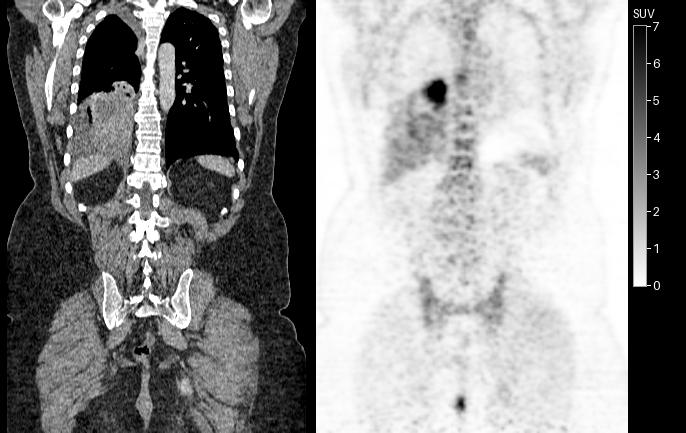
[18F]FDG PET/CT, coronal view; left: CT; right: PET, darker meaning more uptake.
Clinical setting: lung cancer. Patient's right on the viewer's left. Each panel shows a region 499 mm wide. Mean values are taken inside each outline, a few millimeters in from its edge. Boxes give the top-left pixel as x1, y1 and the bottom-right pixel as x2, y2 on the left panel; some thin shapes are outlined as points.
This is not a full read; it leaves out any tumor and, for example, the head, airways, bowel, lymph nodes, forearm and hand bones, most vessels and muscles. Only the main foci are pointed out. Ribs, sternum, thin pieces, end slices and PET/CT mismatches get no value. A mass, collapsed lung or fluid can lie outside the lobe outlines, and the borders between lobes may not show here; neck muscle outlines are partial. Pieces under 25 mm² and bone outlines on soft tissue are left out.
The plane lies in the back part of the trunk.
| Structure | Location | Uptake |
|---|---|---|
| liver | x1=70 y1=154 x2=109 y2=181 | SUVmean 2.5 |
| left lower lobe | x1=166 y1=58 x2=237 y2=166 | SUVmean 0.4 |
| right lower lobe | x1=126 y1=64 x2=140 y2=91 and x1=96 y1=82 x2=107 y2=91 | - |
| left upper lobe | x1=161 y1=7 x2=223 y2=80 | SUVmean 0.5 |
| right upper lobe | x1=77 y1=15 x2=138 y2=100 | SUVmean 0.7 |
| spleen | x1=197 y1=156 x2=234 y2=175 | SUVmean 1.7 |
| aorta | x1=158 y1=43 x2=174 y2=111 | SUVmean 1.7 |
| left deep back muscles | x1=154 y1=225 x2=192 y2=286 | SUVmean 0.8 |
| right deep back muscles | x1=94 y1=225 x2=140 y2=293 | SUVmean 0.9 |
| left gluteus maximus | x1=190 y1=298 x2=255 y2=432 | SUVmean 0.9 |
| right gluteus maximus | x1=42 y1=291 x2=107 y2=430 | SUVmean 0.6 |
| left gluteus medius | x1=190 y1=270 x2=217 y2=312 | SUVmean 0.9 |
| right gluteus medius | x1=92 y1=277 x2=102 y2=299 | SUVmean 0.9 |
| left ilium | x1=171 y1=268 x2=192 y2=327 | SUVmean 2.7 |
| right ilium | x1=102 y1=272 x2=120 y2=327 | SUVmean 2.7 |
| sacrum | x1=135 y1=294 x2=174 y2=323 and outline 142,292 142,297 137,302 137,305 128,310 120,323 116,325 116,313 124,305 124,300 129,302 130,298 140,296 | SUVmean 2.3 |
| right clavicle | x1=71 y1=0 x2=89 y2=5 | - |
| left humerus | x1=241 y1=0 x2=270 y2=23 | SUVmean 0.7 |
| right humerus | x1=43 y1=0 x2=64 y2=21 | SUVmean 0.6 |
| left scapula | x1=243 y1=21 x2=251 y2=29 and x1=249 y1=90 x2=253 y2=102 and x1=229 y1=0 x2=237 y2=5 | - |
| right scapula | outline 74,2 81,4 81,12 77,18 71,18 68,22 67,31 57,50 53,42 52,22 59,21 65,11 72,8 and x1=45 y1=58 x2=54 y2=110 | SUVmean 1.4 |
| vertebrae (parts of 17 levels) | x1=126 y1=0 x2=165 y2=12 and x1=142 y1=11 x2=163 y2=27 and x1=145 y1=28 x2=160 y2=42 and x1=146 y1=41 x2=157 y2=55 and x1=144 y1=56 x2=154 y2=70 and x1=141 y1=71 x2=153 y2=85 and x1=140 y1=88 x2=154 y2=100 and x1=135 y1=101 x2=159 y2=117 and x1=135 y1=118 x2=160 y2=134 and x1=135 y1=137 x2=160 y2=153 and x1=133 y1=154 x2=159 y2=170 and x1=132 y1=172 x2=160 y2=188 and x1=126 y1=193 x2=139 y2=207 and x1=152 y1=195 x2=158 y2=205 and x1=129 y1=210 x2=170 y2=241 and x1=129 y1=231 x2=134 y2=241 and x1=154 y1=231 x2=159 y2=239 and x1=140 y1=240 x2=154 y2=256 and x1=143 y1=261 x2=150 y2=273 and x1=143 y1=277 x2=150 y2=288 | SUVmean 2.9 away from the focus |
| right ribs | x1=134 y1=9 x2=140 y2=18 and x1=96 y1=11 x2=105 y2=20 and x1=86 y1=24 x2=93 y2=31 and x1=80 y1=36 x2=85 y2=44 and x1=77 y1=49 x2=82 y2=57 and x1=73 y1=66 x2=79 y2=76 and x1=71 y1=84 x2=76 y2=93 and x1=70 y1=103 x2=75 y2=113 and x1=68 y1=126 x2=71 y2=136 and x1=63 y1=154 x2=69 y2=164 and x1=127 y1=176 x2=131 y2=185 and x1=65 y1=182 x2=70 y2=192 and x1=79 y1=204 x2=85 y2=209 | - |
| left ribs | x1=168 y1=0 x2=196 y2=6 and x1=164 y1=11 x2=168 y2=18 and x1=208 y1=15 x2=217 y2=21 and x1=219 y1=28 x2=224 y2=35 and x1=221 y1=41 x2=228 y2=46 and x1=223 y1=54 x2=229 y2=63 and x1=224 y1=71 x2=229 y2=78 and x1=227 y1=86 x2=232 y2=95 and x1=229 y1=105 x2=234 y2=115 and x1=233 y1=127 x2=239 y2=140 and x1=238 y1=159 x2=242 y2=170 and x1=162 y1=176 x2=165 y2=186 and x1=233 y1=189 x2=238 y2=198 and x1=220 y1=208 x2=225 y2=213 | - |
Focal uptake in the chest, right of the midline, next to the right lower lobe, at x1=106 y1=79 x2=131 y2=110: peak above SUV 7, the top of the scale. A focus of increased uptake lies at the edge of the spine, at x1=141 y1=75 x2=148 y2=80; peak SUV 4.9 in this picture. At the edge of a vertebra, degenerative change or muscle can take up FDG; infection, inflammation or a tumor can look the same.
There is increased uptake outside the named organs at x1=141 y1=397 x2=147 y2=410 (peak SUV 6.8 in this picture).